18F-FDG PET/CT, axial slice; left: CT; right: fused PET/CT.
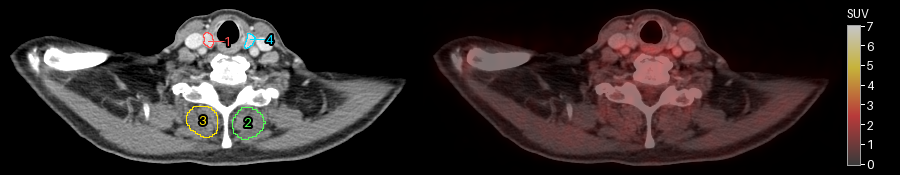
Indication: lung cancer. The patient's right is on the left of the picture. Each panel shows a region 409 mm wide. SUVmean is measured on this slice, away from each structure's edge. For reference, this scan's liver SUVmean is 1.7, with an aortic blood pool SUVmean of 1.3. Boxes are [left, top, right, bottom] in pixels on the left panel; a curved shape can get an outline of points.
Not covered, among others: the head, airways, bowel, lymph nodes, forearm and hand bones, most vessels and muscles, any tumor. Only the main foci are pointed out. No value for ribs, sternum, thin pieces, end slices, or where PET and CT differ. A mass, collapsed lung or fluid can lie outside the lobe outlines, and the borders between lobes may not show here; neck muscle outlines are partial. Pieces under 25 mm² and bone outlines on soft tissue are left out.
The slice passes through the thoracic inlet.
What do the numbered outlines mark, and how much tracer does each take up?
1: right thyroid lobe
2: left deep back muscles, SUVmean 0.7
3: right deep back muscles, SUVmean 0.9
4: left thyroid lobe
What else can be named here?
Right clavicle: [45, 49, 105, 69]; SUVmean 0.3
Right scapula: [30, 55, 37, 67]
Vertebrae (parts of three levels): [215, 55, 226, 59] and [210, 58, 248, 83] and outline 203,83 212,87 217,102 224,107 236,103 238,94 247,86 253,90 265,90 269,100 260,106 246,100 230,109 226,117 226,136 231,145 223,146 224,117 221,110 211,103 192,102 183,96 189,87 199,87; SUVmean 1.2
Right rib: [173, 83, 188, 93]
Left rib: [267, 89, 277, 96]